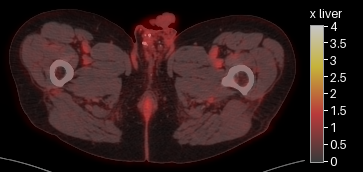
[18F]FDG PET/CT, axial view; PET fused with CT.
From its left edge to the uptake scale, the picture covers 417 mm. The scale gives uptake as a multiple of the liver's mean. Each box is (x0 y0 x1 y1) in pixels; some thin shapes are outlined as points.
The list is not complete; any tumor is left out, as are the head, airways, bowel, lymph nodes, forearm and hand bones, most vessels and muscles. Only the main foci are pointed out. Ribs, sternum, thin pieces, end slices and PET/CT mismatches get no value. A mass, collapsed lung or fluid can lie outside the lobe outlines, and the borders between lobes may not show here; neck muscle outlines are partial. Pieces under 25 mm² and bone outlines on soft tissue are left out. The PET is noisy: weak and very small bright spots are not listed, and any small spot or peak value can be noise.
Upper thighs.
| Structure | Location | Uptake |
|---|---|---|
| left gluteus maximus | (177 102 250 142) | mean uptake 0.4 times the liver's |
| right gluteus maximus | (49 97 118 140) | mean uptake 0.3 times the liver's |
| left femur | (221 64 253 94) | mean uptake 0.4 times the liver's |
| right femur | (50 59 72 86) | mean uptake 0.3 times the liver's |